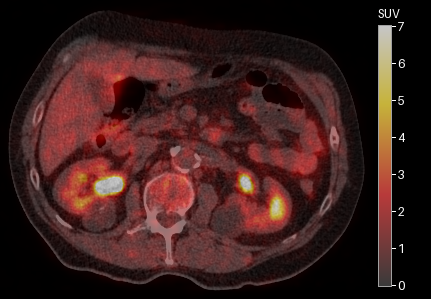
[18F]FDG PET/CT, axial view; fused image.
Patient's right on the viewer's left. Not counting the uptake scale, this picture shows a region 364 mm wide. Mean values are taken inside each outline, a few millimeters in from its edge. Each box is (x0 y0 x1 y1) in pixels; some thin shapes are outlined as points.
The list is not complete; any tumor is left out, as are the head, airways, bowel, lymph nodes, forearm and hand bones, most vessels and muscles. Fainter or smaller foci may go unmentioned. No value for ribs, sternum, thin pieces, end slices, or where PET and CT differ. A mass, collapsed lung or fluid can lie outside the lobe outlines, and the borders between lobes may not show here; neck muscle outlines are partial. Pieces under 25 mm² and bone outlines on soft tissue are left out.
Abdominal level.
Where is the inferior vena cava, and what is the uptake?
At (132 136 157 153); SUVmean 1.0.
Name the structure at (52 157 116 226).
Right kidney, SUVmean 2.1.
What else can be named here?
Left kidney: (226 176 291 233); SUVmean 2.4
Left deep back muscles: (175 233 245 270); SUVmean 0.8
Gallbladder: (89 71 114 110); SUVmean 1.4
Aorta: (172 147 197 170); SUVmean 1.2
Pancreas: (140 108 182 133); SUVmean 1.0
Left psoas: (195 185 214 221); SUVmean 0.9
Vertebra: outline 163,173 185,177 194,193 193,204 185,212 161,210 154,216 164,228 171,228 181,220 185,222 179,232 169,236 171,264 166,263 166,239 162,233 154,232 149,226 127,232 146,221 144,188 149,180; SUVmean 2.0
Stomach: (158 63 236 96); SUVmean 0.6
Right deep back muscles: (80 234 163 266); SUVmean 1.0
Right ribs: (33 102 43 123) and (30 168 39 189) and (57 214 71 227)
Right psoas: (126 185 139 218); SUVmean 0.9
Liver: outline 104,50 131,51 135,59 142,56 176,60 196,68 196,72 182,78 165,79 140,79 129,75 109,83 92,70 88,74 89,92 100,111 99,124 91,138 46,175 41,169 40,139 50,100 61,80 84,56; SUVmean 1.5
Left ribs: (331 127 337 147) and (320 193 331 213) and (284 234 296 241)
Increased uptake in or close to the left kidney lies at (239 174 253 192) and (270 197 282 218); brightest of these: peak above SUV 7, the top of the scale. Increased uptake in or close to the right kidney lies at (77 201 82 205), (80 175 85 180) and (93 176 124 195); brightest of these: peak above SUV 7, the top of the scale.